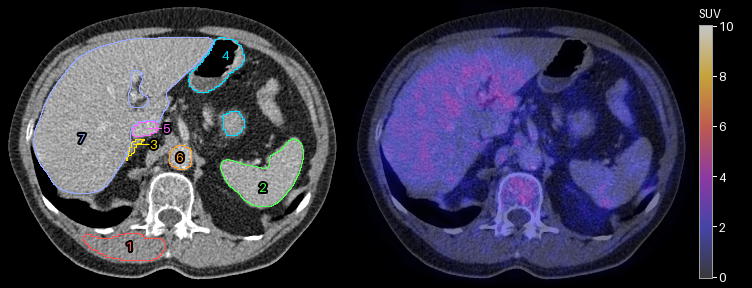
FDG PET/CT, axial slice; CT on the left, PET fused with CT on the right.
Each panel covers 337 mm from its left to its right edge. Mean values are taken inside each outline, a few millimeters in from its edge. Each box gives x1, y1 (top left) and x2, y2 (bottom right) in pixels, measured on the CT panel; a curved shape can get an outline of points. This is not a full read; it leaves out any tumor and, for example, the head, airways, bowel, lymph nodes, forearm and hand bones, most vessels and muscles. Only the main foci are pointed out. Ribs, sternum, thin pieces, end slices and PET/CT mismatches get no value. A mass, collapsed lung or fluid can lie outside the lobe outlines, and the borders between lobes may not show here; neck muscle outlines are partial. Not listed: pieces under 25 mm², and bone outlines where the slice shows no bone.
The slice passes through the abdomen.
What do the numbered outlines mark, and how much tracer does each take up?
1: right deep back muscles, SUVmean about 0.9
2: spleen, SUVmean about 1.6, below the liver
3: right adrenal gland
4: stomach, SUVmean about 0.4, well below the liver
5: inferior vena cava, SUVmean about 1.9, similar to the liver
6: aorta, SUVmean about 2.0, similar to the liver
7: liver, SUVmean about 2.2
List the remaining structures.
Pancreas: x1=203 y1=107 x2=213 y2=118
Portal and splenic vein: x1=129 y1=90 x2=141 y2=103 and x1=131 y1=71 x2=141 y2=83
Left deep back muscles: x1=177 y1=234 x2=250 y2=264; SUVmean about 0.8
Vertebrae (parts of two levels): x1=131 y1=173 x2=208 y2=237 and x1=155 y1=228 x2=161 y2=233 and x1=175 y1=230 x2=182 y2=237; SUVmean about 2.7
Right ribs: x1=26 y1=119 x2=33 y2=138 and x1=43 y1=196 x2=56 y2=210 and x1=95 y1=228 x2=111 y2=233
Left ribs: x1=297 y1=193 x2=310 y2=210 and x1=246 y1=236 x2=262 y2=238